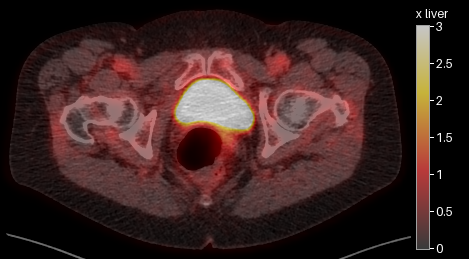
[18F]FDG PET/CT, axial view; fused image.
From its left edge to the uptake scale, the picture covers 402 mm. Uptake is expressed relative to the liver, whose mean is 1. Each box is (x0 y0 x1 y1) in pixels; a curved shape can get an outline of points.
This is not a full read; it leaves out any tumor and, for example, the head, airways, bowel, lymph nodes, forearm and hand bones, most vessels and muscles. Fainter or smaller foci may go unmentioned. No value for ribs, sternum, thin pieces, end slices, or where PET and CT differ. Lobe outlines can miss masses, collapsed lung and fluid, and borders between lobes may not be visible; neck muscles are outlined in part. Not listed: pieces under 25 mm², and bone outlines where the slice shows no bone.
Pelvic level.
| Structure | Location | Uptake |
|---|---|---|
| urinary bladder | (186 80 245 116) | peak over 3 x liver, where the scale ends |
| left femoral vein | (268 59 279 70) | - |
| left gluteus maximus | (232 131 359 216) | mean uptake 0.3 times the liver's |
| right gluteus maximus | (55 142 182 215) | mean uptake 0.3 times the liver's |
| left gluteus medius | (325 129 347 147) | - |
| left iliopsoas | (286 63 322 88) | mean uptake 0.4 times the liver's |
| right iliopsoas | (91 69 119 90) | mean uptake 0.4 times the liver's |
| left hip bone around the acetabulum | (258 89 297 158) | mean uptake 0.4 times the liver's |
| left pubic bone | (208 51 244 90) | mean uptake 0.7 times the liver's |
| right hip bone around the acetabulum | (120 109 156 159) | mean uptake 0.5 times the liver's |
| right pubic bone | (174 54 204 88) | mean uptake 0.7 times the liver's |
| coccyx or lowest sacrum | (201 196 210 205) | - |
| left femur | (274 89 348 131) | mean uptake 0.3 times the liver's |
| right femur | (59 95 138 142) | mean uptake 0.3 times the liver's |
On PET there is increased uptake at (175 79 253 130), in or next to the urinary bladder (peak over 3 x liver, where the scale ends). The bladder's area of uptake on PET is larger than its outline on the CT.